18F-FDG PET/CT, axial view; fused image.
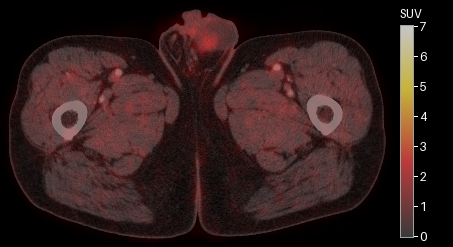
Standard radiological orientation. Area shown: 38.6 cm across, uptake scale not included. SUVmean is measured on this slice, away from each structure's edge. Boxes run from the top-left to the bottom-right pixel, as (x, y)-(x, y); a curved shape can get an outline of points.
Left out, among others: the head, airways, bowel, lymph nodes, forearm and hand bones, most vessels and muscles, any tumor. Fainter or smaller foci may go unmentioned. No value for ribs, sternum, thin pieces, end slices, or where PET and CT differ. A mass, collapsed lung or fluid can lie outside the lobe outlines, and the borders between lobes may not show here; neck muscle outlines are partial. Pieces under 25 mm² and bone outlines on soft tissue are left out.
Upper thighs.
Anatomy and uptake:
- Left gluteus maximus: (265, 147)-(347, 209); SUVmean about 0.5
- Right gluteus maximus: (48, 155)-(141, 217); SUVmean about 0.5
- Left femur: (307, 94)-(342, 134); SUVmean about 0.7
- Right femur: (52, 100)-(87, 139); SUVmean about 0.6